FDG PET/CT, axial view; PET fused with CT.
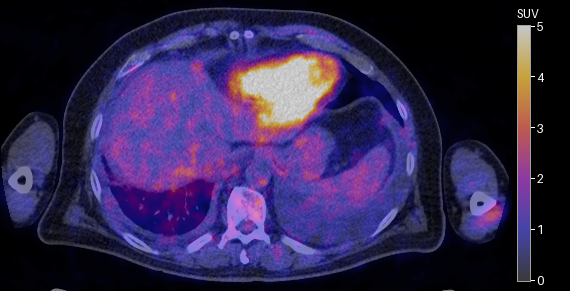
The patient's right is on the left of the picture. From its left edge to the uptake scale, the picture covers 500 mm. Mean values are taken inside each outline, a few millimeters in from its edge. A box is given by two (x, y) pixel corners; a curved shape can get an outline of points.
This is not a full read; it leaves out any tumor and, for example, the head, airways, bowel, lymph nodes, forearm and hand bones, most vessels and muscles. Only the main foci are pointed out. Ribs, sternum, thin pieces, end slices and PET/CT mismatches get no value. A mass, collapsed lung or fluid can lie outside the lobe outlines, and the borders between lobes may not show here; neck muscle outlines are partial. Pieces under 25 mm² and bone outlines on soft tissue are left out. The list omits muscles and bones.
Lower chest and upper abdomen.
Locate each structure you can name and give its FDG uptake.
Anatomy and uptake:
- Liver: (106, 61)-(276, 189)
- Left lower lobe: outline (355, 75) (362, 82) (368, 79) (384, 88) (399, 118) (376, 93) (360, 93) (347, 103) (331, 106)
- Right lower lobe: (110, 182)-(211, 235)
- Left upper lobe: (346, 64)-(365, 81)
- Spleen: (295, 145)-(390, 213)
- Stomach: (257, 125)-(334, 181)
- Myocardium: (271, 56)-(334, 117); above SUV 5, the top of the scale
- Left ventricle: (311, 64)-(327, 78)
- Right ventricle: (235, 54)-(314, 101); above SUV 5, the top of the scale
- Aorta: (244, 162)-(270, 187); SUVmean 1.4
- Inferior vena cava: (197, 144)-(220, 166); SUVmean 1.5